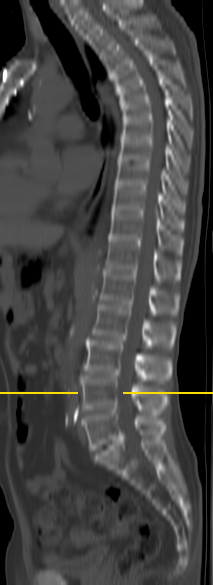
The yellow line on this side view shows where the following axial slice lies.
The line runs through the body of L4.
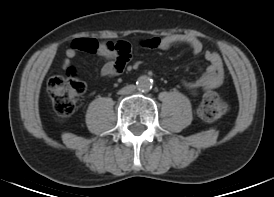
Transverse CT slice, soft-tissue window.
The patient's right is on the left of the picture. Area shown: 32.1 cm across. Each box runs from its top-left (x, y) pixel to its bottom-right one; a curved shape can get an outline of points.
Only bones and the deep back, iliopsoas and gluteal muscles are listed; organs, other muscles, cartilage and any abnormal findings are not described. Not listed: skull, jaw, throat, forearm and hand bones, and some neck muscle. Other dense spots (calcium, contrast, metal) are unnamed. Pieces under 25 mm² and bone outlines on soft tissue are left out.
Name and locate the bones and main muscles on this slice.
Structures:
- L4 vertebra: outline (133, 95) (141, 95) (153, 101) (157, 123) (166, 131) (159, 138) (154, 136) (150, 141) (145, 138) (141, 141) (138, 165) (134, 163) (135, 150) (131, 140) (115, 140) (111, 134) (102, 134) (115, 127) (121, 101)
- Left deep back muscles: (142, 139) to (193, 172)
- Right deep back muscles: (82, 141) to (133, 173)
- Left psoas: (160, 92) to (190, 130)
- Right psoas: (87, 98) to (113, 132)